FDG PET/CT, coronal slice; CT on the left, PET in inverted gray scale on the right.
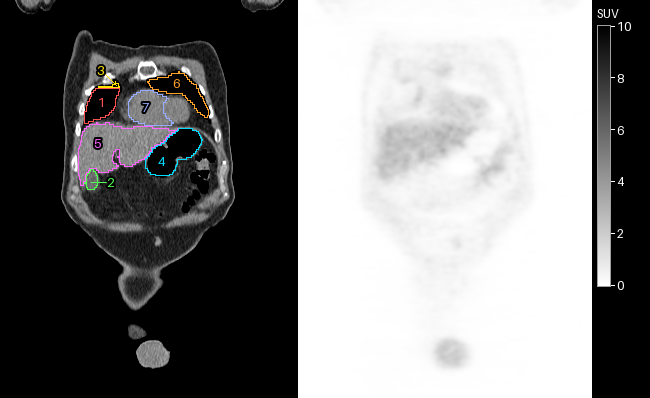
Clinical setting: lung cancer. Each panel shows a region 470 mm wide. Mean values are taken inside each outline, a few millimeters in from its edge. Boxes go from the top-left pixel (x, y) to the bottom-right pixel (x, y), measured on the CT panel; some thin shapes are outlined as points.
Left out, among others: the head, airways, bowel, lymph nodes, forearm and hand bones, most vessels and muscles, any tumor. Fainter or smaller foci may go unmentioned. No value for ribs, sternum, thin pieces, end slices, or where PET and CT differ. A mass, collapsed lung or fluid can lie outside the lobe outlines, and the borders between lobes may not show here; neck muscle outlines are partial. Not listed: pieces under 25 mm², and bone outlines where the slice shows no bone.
The plane lies in the front part of the trunk.
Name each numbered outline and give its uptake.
1: right middle lobe, SUVmean 0.6, well below the liver
2: gallbladder, SUVmean 1.3, below the liver
3: right upper lobe
4: stomach, SUVmean 0.3, well below the liver
5: liver, SUVmean 2.4
6: left upper lobe, SUVmean 0.3, well below the liver
7: right ventricle, SUVmean 1.4, below the liver
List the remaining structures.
Myocardium: (164, 96) to (190, 123)
Left ventricle: (170, 101) to (185, 119); SUVmean 1.4, below the liver
Sternum: (138, 62) to (156, 80)
Right ribs: (103, 73) to (111, 82) and (86, 86) to (93, 95) and (79, 103) to (83, 114) and (75, 124) to (79, 136) and (72, 156) to (76, 168)
Left ribs: (182, 68) to (189, 76) and (199, 86) to (203, 95) and (209, 107) to (212, 117) and (215, 130) to (219, 142)